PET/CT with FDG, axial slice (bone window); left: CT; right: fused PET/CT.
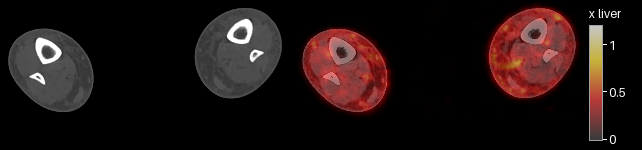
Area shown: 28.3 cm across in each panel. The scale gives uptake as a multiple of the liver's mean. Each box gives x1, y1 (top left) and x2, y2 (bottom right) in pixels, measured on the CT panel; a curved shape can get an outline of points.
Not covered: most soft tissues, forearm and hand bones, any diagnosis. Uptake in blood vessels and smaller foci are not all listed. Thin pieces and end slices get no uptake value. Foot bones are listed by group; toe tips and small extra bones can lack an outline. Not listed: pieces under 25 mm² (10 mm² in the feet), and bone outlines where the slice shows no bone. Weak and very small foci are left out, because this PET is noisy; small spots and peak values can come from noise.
The slice passes through the lower legs.
Outlined structures:
Left fibula: x1=250 y1=48 x2=262 y2=61
Right fibula: x1=30 y1=71 x2=44 y2=84
Left tibia: x1=227 y1=18 x2=253 y2=44; about 0.1 x liver
Right tibia: x1=35 y1=38 x2=61 y2=64; about 0.1 x liver